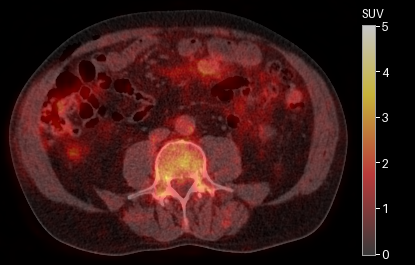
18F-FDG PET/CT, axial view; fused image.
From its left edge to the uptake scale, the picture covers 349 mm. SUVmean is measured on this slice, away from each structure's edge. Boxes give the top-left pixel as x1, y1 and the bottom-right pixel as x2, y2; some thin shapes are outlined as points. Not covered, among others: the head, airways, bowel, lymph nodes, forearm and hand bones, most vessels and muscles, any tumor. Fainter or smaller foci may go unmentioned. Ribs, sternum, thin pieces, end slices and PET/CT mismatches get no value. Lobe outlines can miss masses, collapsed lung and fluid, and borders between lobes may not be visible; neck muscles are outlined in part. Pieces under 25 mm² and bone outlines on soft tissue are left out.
Abdomen.
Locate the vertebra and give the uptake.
Outline 181,140 197,144 203,150 207,176 213,183 229,187 230,191 214,189 212,196 207,189 191,191 184,204 184,217 181,201 172,194 167,194 161,200 163,203 149,192 128,199 128,195 146,189 156,179 154,166 162,147; SUVmean 2.4.
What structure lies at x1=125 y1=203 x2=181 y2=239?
Right deep back muscles, SUVmean 0.7.
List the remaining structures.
Left kidney: x1=262 y1=127 x2=272 y2=136
Aorta: x1=174 y1=115 x2=195 y2=134; SUVmean 1.6
Inferior vena cava: x1=148 y1=127 x2=169 y2=142
Right psoas: x1=125 y1=141 x2=153 y2=186; SUVmean 0.7
Left deep back muscles: x1=191 y1=193 x2=244 y2=237; SUVmean 0.9
Left psoas: x1=204 y1=137 x2=240 y2=180; SUVmean 0.8